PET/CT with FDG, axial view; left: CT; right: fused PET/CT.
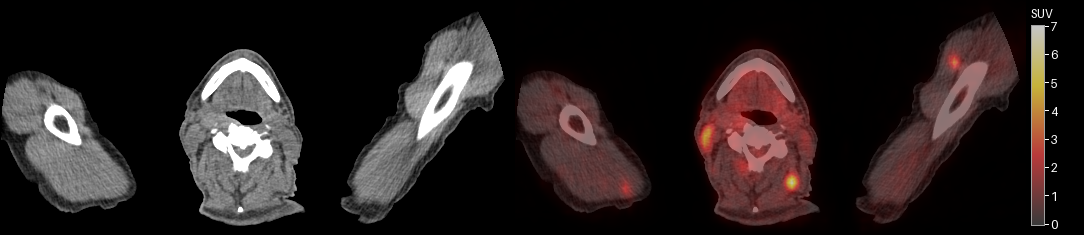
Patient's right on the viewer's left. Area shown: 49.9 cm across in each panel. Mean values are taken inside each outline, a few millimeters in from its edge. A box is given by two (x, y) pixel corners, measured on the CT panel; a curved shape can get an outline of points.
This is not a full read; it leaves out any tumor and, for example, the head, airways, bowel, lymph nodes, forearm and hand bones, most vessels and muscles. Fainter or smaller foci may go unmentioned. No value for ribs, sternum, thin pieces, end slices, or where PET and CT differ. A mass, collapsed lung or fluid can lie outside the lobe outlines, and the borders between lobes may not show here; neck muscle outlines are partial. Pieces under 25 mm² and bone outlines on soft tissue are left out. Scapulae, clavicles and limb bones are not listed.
Level of the middle cervical spine.
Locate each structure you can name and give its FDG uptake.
On this slice:
- Cervical vertebrae (parts of two levels): (229, 125)-(251, 139) and outline (229, 128) (241, 140) (254, 133) (265, 133) (259, 138) (270, 140) (270, 155) (255, 156) (248, 162) (245, 172) (235, 169) (229, 146) (226, 144) (224, 150) (219, 141) (214, 144) (218, 133) (229, 136) and (217, 142)-(225, 152)
A focus of increased uptake lies at the level of the middle of the neck, left of the midline, behind the spine, at (270, 174)-(283, 190); peak SUV 6.4 in this picture. There is a focus of increased uptake at the level of the middle of the neck, far right of the midline (peak SUV 4.4 in this picture), at (186, 126)-(197, 148).